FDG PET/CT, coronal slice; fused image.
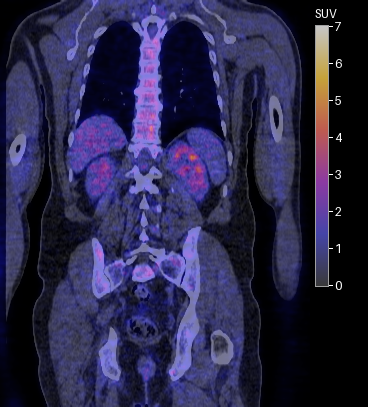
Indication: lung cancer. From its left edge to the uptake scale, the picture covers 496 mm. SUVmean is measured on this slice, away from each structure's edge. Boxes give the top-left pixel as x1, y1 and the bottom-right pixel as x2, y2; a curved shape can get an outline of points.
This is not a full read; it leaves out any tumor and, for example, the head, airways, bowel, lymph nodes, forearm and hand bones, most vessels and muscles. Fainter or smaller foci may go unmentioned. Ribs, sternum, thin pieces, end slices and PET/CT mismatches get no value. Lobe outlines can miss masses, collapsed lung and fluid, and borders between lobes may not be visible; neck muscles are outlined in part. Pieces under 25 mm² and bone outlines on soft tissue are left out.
The plane lies in the back part of the trunk.
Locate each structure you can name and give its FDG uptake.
[{"structure": "left kidney", "location": "x1=168 y1=141 x2=207 y2=198", "uptake": "mean SUV 2.3"}, {"structure": "right kidney", "location": "x1=85 y1=158 x2=116 y2=198", "uptake": "mean SUV 2.1"}, {"structure": "liver", "location": "x1=68 y1=116 x2=125 y2=172", "uptake": "mean SUV 1.8"}, {"structure": "lower lobe of the left lung", "location": "x1=160 y1=47 x2=222 y2=145", "uptake": "mean SUV 0.5"}, {"structure": "lower lobe of the right lung", "location": "x1=77 y1=43 x2=138 y2=140", "uptake": "mean SUV 0.4"}, {"structure": "upper lobe of the left lung", "location": "x1=162 y1=23 x2=207 y2=63", "uptake": "mean SUV 0.4"}, {"structure": "upper lobe of the right lung", "location": "x1=94 y1=23 x2=139 y2=57", "uptake": "mean SUV 0.4"}, {"structure": "spleen", "location": "x1=187 y1=129 x2=225 y2=183", "uptake": "mean SUV 1.3"}, {"structure": "left paraspinal muscles", "location": "x1=149 y1=193 x2=180 y2=239 and x1=157 y1=0 x2=175 y2=18", "uptake": "mean SUV 1.0"}, {"structure": "right paraspinal muscles", "location": "x1=101 y1=189 x2=138 y2=252 and x1=131 y1=0 x2=150 y2=20", "uptake": "mean SUV 0.6"}, {"structure": "left gluteus maximus", "location": "x1=218 y1=383 x2=229 y2=402 and x1=236 y1=311 x2=239 y2=323"}, {"structure": "right gluteus maximus", "location": "x1=51 y1=278 x2=89 y2=406", "uptake": "mean SUV 0.6"}, {"structure": "left gluteus medius", "location": "x1=198 y1=233 x2=239 y2=331", "uptake": "mean SUV 0.7"}, {"structure": "right gluteus medius", "location": "x1=70 y1=240 x2=92 y2=305", "uptake": "mean SUV 0.7"}, {"structure": "left pelvic bone", "location": "x1=169 y1=227 x2=200 y2=380", "uptake": "mean SUV 1.3"}, {"structure": "right pelvic bone", "location": "x1=98 y1=328 x2=119 y2=380", "uptake": "mean SUV 1.2"}, {"structure": "right iliac bone", "location": "x1=92 y1=238 x2=109 y2=297", "uptake": "mean SUV 1.7"}, {"structure": "sacrum", "location": "x1=149 y1=251 x2=184 y2=284 and outline 134,255 135,258 130,263 124,263 121,268 121,282 110,290 110,279 104,273 105,266 114,263 118,259 122,259 122,262 126,263 127,259 and x1=132 y1=264 x2=154 y2=280", "uptake": "mean SUV 1.5"}, {"structure": "left femur", "location": "x1=211 y1=330 x2=232 y2=365", "uptake": "mean SUV 0.4"}, {"structure": "left humerus", "location": "x1=269 y1=96 x2=282 y2=142", "uptake": "mean SUV 0.4"}, {"structure": "right humerus", "location": "x1=10 y1=133 x2=25 y2=166", "uptake": "mean SUV 0.7"}, {"structure": "left scapula", "location": "outline 199,0 201,0 204,8 208,11 212,11 224,21 225,33 235,38 233,42 230,44 225,42 223,38 223,24 214,14 212,16 206,12 205,9 201,7"}, {"structure": "right scapula", "location": "outline 91,0 98,1 95,2 94,8 87,13 86,18 81,21 76,34 77,46 75,52 72,59 68,59 67,53 69,49 73,48 76,42 76,30 79,23 85,13 92,7"}, {"structure": "vertebrae (parts of 15 levels)", "location": "x1=151 y1=6 x2=155 y2=14 and x1=169 y1=13 x2=175 y2=20 and x1=142 y1=15 x2=164 y2=25 and x1=141 y1=24 x2=159 y2=48 and x1=157 y1=24 x2=160 y2=29 and x1=139 y1=47 x2=158 y2=63 and x1=140 y1=64 x2=158 y2=76 and x1=140 y1=77 x2=158 y2=89 and x1=137 y1=92 x2=156 y2=106 and x1=135 y1=107 x2=159 y2=123 and x1=131 y1=124 x2=159 y2=142 and x1=131 y1=143 x2=159 y2=157 and x1=124 y1=165 x2=160 y2=192 and x1=153 y1=184 x2=158 y2=192 and x1=129 y1=186 x2=133 y2=192 and x1=140 y1=195 x2=147 y2=207 and x1=157 y1=204 x2=160 y2=211 and x1=141 y1=212 x2=146 y2=226 and x1=140 y1=229 x2=147 y2=239 and x1=131 y1=244 x2=161 y2=254", "uptake": "mean SUV 2.2"}, {"structure": "right ribs", "location": "x1=133 y1=23 x2=141 y2=35 and x1=94 y1=26 x2=105 y2=37 and x1=87 y1=45 x2=94 y2=55 and x1=84 y1=64 x2=88 y2=76 and x1=80 y1=84 x2=83 y2=98 and x1=75 y1=109 x2=79 y2=123 and x1=68 y1=133 x2=72 y2=145 and x1=68 y1=169 x2=71 y2=179"}, {"structure": "left ribs", "location": "x1=189 y1=15 x2=201 y2=23 and x1=160 y1=26 x2=166 y2=37 and x1=204 y1=32 x2=213 y2=44 and x1=209 y1=51 x2=215 y2=65 and x1=213 y1=71 x2=217 y2=85 and x1=217 y1=96 x2=221 y2=112 and x1=220 y1=122 x2=225 y2=134 and x1=228 y1=150 x2=231 y2=164 and x1=223 y1=186 x2=226 y2=196"}]
Increased uptake in or close to the left kidney lies at x1=190 y1=156 x2=194 y2=158; SUV up to 4.7 here.